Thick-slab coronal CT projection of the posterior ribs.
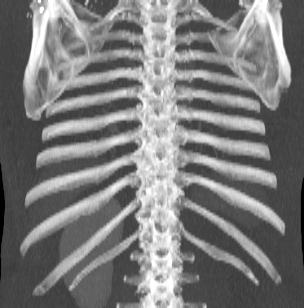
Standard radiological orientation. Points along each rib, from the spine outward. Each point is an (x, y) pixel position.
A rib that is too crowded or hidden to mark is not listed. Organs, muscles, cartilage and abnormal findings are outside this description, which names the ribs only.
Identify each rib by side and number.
Right 1st rib: (129, 6) (109, 15)
Left 1st rib: (187, 7) (207, 12)
Right 2nd rib: (129, 17)
Left 2nd rib: (187, 18) (207, 21)
Right 3rd rib: (129, 37) (108, 38)
Left 3rd rib: (187, 39) (207, 38)
Right 4th rib: (129, 53) (108, 56)
Left 4th rib: (187, 56) (208, 57)
Right 5th rib: (128, 73) (107, 76) (86, 80)
Left 5th rib: (186, 75) (207, 75) (228, 79)
Right 6th rib: (127, 93) (106, 97) (86, 101)
Left 6th rib: (186, 93) (207, 94) (227, 100)
Right 7th rib: (128, 116) (107, 119) (86, 125)
Left 7th rib: (186, 113) (207, 116) (228, 122)
Right 8th rib: (129, 136) (108, 143) (87, 150)
Left 8th rib: (187, 135) (208, 138) (229, 146)
Right 9th rib: (129, 158) (108, 169) (87, 175)
Left 9th rib: (187, 156) (208, 161) (229, 170)
Right 10th rib: (129, 179) (108, 193) (88, 205)
Left 10th rib: (187, 178) (208, 183) (229, 194)
Right 11th rib: (129, 208) (109, 227) (89, 244)
Left 11th rib: (188, 203) (209, 214) (230, 228)
Right 12th rib: (130, 239) (110, 253) (89, 267)
Left 12th rib: (188, 236) (210, 249) (231, 259)